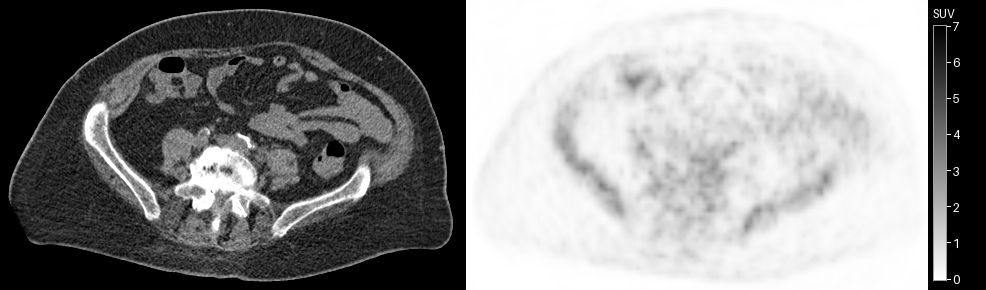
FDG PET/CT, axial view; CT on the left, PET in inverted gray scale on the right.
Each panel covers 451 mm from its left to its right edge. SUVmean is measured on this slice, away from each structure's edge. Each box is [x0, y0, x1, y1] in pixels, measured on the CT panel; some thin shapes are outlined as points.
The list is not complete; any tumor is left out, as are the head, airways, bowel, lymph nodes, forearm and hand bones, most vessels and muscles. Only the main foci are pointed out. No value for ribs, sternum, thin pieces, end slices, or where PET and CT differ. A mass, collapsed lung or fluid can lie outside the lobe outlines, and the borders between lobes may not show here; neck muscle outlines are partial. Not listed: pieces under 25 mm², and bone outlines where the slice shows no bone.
Level of the iliac crests.
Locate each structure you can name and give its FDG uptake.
Left iliac artery: [237, 134, 261, 151]. Right iliac artery at [199, 128, 208, 136]. Left iliac vein at [217, 134, 247, 154]. Right iliac vein at [194, 134, 207, 147]. The left paraspinal muscles are at [223, 219, 267, 251], mean SUV 0.9. The right paraspinal muscles are at [163, 203, 210, 244], mean SUV 0.8. The left gluteus medius is at outline 342,203 348,203 350,206 344,215 299,227 303,220 322,214 326,209. Right gluteus medius outline 89,152 94,152 133,192 136,208 126,204 98,176: mean SUV 0.9. Left psoas muscle, [265, 149, 296, 185], mean SUV 0.8. The right psoas muscle is at [163, 129, 193, 171], mean SUV 1.5. Left iliac bone, outline 362,163 367,163 370,168 370,181 364,195 317,208 292,224 284,235 274,236 272,226 288,206 339,188, mean SUV 2.1. The right iliac bone is at outline 97,102 107,105 107,133 114,150 153,191 159,206 156,219 146,218 145,209 131,188 86,139 86,115, mean SUV 2.2. The sacrum is at [175, 169, 230, 204], mean SUV 1.8. Vertebra [200, 148, 256, 182] and [199, 203, 210, 208] and [232, 205, 241, 215] and [212, 219, 218, 228]: mean SUV 2.0.